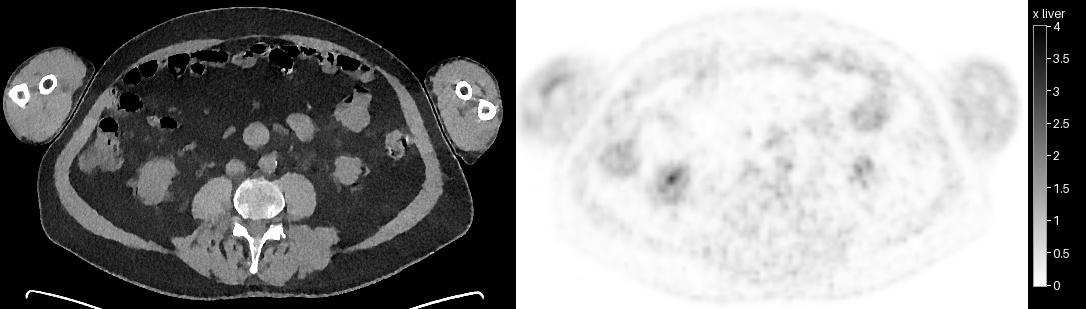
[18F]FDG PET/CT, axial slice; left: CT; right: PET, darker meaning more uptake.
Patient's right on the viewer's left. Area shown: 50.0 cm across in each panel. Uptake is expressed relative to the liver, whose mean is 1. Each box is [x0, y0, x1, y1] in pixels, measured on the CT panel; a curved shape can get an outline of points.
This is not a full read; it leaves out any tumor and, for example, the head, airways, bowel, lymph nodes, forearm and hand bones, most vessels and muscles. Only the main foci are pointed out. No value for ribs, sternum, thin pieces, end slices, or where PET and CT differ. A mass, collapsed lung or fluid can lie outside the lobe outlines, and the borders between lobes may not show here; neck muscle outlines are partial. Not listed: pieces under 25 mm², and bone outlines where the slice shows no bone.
Abdominal level.
[{"structure": "left kidney", "location": "[335, 156, 360, 182]", "uptake": "mean uptake 1.1 times the liver's"}, {"structure": "right kidney", "location": "[138, 159, 174, 202]", "uptake": "mean uptake 1.4 times the liver's"}, {"structure": "aorta", "location": "[259, 154, 277, 172]", "uptake": "mean uptake 0.8 times the liver's"}, {"structure": "inferior vena cava", "location": "[226, 160, 244, 175]"}, {"structure": "left deep back muscles", "location": "[263, 234, 325, 282]", "uptake": "mean uptake 0.4 times the liver's"}, {"structure": "right deep back muscles", "location": "[183, 235, 247, 280]", "uptake": "mean uptake 0.3 times the liver's"}, {"structure": "left psoas", "location": "[283, 175, 313, 217]", "uptake": "mean uptake 0.3 times the liver's"}, {"structure": "right psoas", "location": "[194, 178, 231, 219]", "uptake": "mean uptake 0.3 times the liver's"}, {"structure": "vertebrae (parts of two levels)", "location": "[233, 179, 284, 219] and outline 238,225 252,239 261,239 273,229 277,229 280,236 280,239 267,239 263,243 258,254 257,271 254,273 250,271 252,254 249,242 243,236 233,235 233,229 and [276, 225, 284, 238]", "uptake": "mean uptake 0.5 times the liver's"}]
On PET there is increased uptake at [152, 174, 160, 183], in or next to the right kidney (peak uptake 3.1 times the liver's mean).